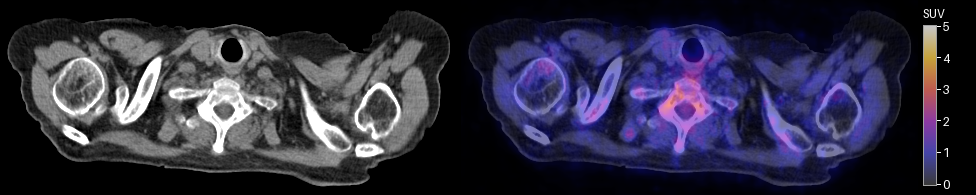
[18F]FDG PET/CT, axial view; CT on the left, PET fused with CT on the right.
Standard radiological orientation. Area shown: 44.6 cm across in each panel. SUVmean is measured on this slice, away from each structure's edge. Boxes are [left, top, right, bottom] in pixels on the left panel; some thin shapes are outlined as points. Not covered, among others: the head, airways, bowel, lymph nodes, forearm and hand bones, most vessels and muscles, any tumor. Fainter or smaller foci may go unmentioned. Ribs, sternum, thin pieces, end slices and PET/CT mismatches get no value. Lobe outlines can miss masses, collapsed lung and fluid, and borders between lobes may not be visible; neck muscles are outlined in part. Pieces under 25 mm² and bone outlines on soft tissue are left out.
Level of the thoracic inlet.
Right thyroid lobe: [211, 42, 215, 58]. Left deep back muscles, [228, 121, 256, 147], SUVmean about 1.0. Right deep back muscles [186, 122, 213, 146]: SUVmean about 1.0. Left clavicle outline 307,103 322,121 347,135 351,143 348,149 331,148 315,132: SUVmean about 0.9. The right clavicle is at outline 156,59 159,59 160,68 145,109 134,120 117,123 115,116 140,91 143,74, SUVmean about 1.6. Left humerus, [355, 82, 399, 140], SUVmean about 0.6. Right humerus, [53, 58, 104, 115], SUVmean about 0.8. Left scapula, [356, 140, 381, 156], SUVmean about 0.5. Right scapula, [112, 88, 127, 115] and [63, 125, 87, 143] and [93, 104, 103, 114], SUVmean about 0.8. Vertebrae (parts of three levels), [214, 78, 239, 89] and outline 212,90 221,95 239,93 244,103 257,110 225,130 220,152 212,148 217,140 217,129 197,109 and [186, 118, 196, 126], SUVmean about 2.3. Right rib: [169, 88, 205, 100]. The left rib is at [242, 91, 276, 109].